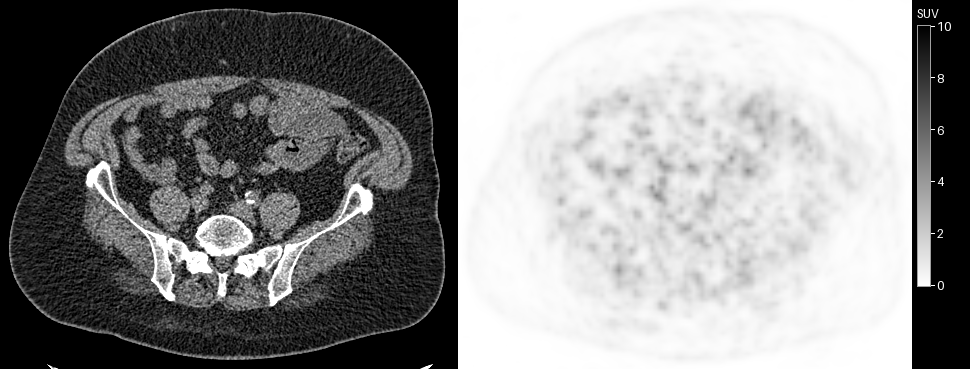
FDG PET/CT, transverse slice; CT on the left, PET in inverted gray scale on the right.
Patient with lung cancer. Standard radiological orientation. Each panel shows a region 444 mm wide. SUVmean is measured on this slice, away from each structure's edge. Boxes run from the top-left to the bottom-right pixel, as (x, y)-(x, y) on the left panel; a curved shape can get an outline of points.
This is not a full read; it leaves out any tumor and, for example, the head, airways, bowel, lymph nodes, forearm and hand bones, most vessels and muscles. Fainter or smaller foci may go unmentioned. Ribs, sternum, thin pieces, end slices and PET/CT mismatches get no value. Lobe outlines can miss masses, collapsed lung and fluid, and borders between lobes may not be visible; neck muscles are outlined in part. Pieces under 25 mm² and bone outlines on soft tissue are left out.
Pelvic level.
| Structure | Location | Uptake |
|---|---|---|
| left iliac artery | (245, 190)-(258, 204) | - |
| right iliac artery | (198, 182)-(212, 195) | - |
| left iliac vein | (230, 201)-(255, 221) | mean SUV 2.0 |
| right iliac vein | (190, 195)-(206, 211) | - |
| left paraspinal muscles | (228, 279)-(263, 308) | mean SUV 1.3 |
| right paraspinal muscles | (176, 275)-(215, 306) | mean SUV 1.0 |
| left gluteus maximus | (308, 287)-(326, 298) | - |
| right gluteus maximus | (113, 269)-(149, 292) | mean SUV 0.8 |
| left gluteus medius | (295, 215)-(371, 281) | mean SUV 1.2 |
| right gluteus medius | (82, 193)-(152, 269) | mean SUV 1.2 |
| left psoas muscle | (258, 193)-(297, 231) | mean SUV 1.1 |
| left iliacus muscle | (288, 219)-(329, 241) and (332, 195)-(344, 217) | - |
| right psoas muscle | (151, 187)-(187, 224) | mean SUV 1.0 |
| right iliacus muscle | (124, 202)-(158, 229) | - |
| left iliac bone | outline (355, 182) (371, 192) (371, 209) (355, 215) (305, 246) (292, 269) (291, 292) (270, 305) (268, 282) (284, 254) (285, 245) (304, 241) (332, 224) (341, 214) (350, 187) | mean SUV 1.5 |
| right iliac bone | outline (101, 161) (109, 165) (112, 189) (124, 209) (145, 229) (166, 238) (167, 258) (174, 275) (172, 300) (165, 298) (151, 280) (155, 258) (150, 241) (94, 184) (88, 186) (87, 173) | mean SUV 1.7 |
| sacrum | (239, 245)-(281, 271) and (167, 238)-(206, 266) | mean SUV 1.3 |
| vertebra | (196, 215)-(252, 255) and (236, 262)-(247, 275) and (192, 264)-(209, 272) and (218, 275)-(226, 295) | mean SUV 1.7 |